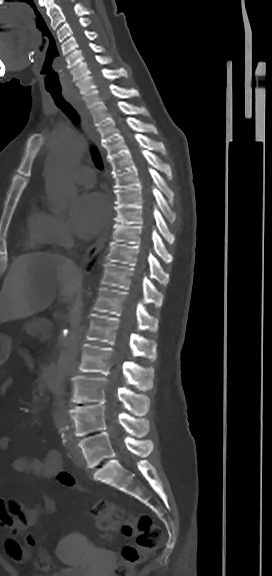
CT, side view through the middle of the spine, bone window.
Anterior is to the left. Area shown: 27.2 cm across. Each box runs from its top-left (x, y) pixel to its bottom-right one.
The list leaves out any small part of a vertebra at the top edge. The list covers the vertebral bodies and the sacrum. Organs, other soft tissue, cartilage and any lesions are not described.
The C2 vertebra is at (45, 0) to (65, 27) (only partly shown). C3: (58, 25) to (71, 37). C4 at (61, 38) to (76, 51). C5: (67, 51) to (82, 65). C6 at (72, 63) to (87, 79). C7: (78, 76) to (93, 90). T1: (84, 92) to (99, 107). T2: (93, 106) to (107, 123). The T3 vertebra is at (99, 123) to (115, 139). T4: (106, 138) to (125, 156). T5 at (111, 154) to (132, 171). T6: (116, 171) to (137, 187). T7: (117, 188) to (140, 205). The T8 vertebra is at (117, 208) to (140, 223). T9: (113, 226) to (140, 243). T10 at (109, 244) to (137, 265). T11: (102, 263) to (132, 288). The T12 vertebra is at (97, 289) to (124, 315). L1 at (89, 316) to (118, 341). L2 at (81, 346) to (110, 375). L3 at (74, 376) to (104, 403). L4 at (71, 406) to (104, 435). The L5 vertebra is at (80, 434) to (113, 466). The sacrum and coccyx are at (94, 460) to (176, 565).